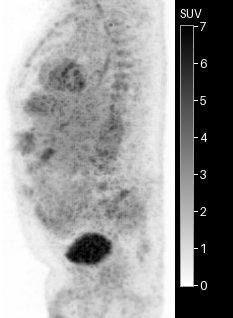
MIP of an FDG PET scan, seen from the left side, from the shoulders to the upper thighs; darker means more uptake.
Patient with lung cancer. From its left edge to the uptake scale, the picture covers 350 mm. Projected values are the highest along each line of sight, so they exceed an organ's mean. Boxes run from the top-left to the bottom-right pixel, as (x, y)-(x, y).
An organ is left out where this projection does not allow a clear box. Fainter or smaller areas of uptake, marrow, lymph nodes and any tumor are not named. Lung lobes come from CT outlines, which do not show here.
| Structure | Location | Uptake |
|---|---|---|
| heart | (37, 44)-(107, 101) | SUV up to 5.9 here |
| liver | (20, 82)-(115, 180) | around SUV 3.1 as projected |
| bladder | (62, 232)-(112, 270) | peak above the display maximum of SUV 7 |
| kidney region | (87, 109)-(127, 173) | SUV up to 5.3 here |
Focal uptake at the level of the lower neck, at (95, 4)-(104, 14): SUV up to 3.9 here.
Further increased uptake at (25, 134)-(33, 143) and (59, 122)-(68, 131) (highest among them: SUV up to 4.7 here) lies outside the named organs, though on this projection it may overlap them. There is also increased uptake at (40, 148)-(54, 162) and (119, 190)-(126, 200) on this projection (highest among them: SUV up to 5.3 here).